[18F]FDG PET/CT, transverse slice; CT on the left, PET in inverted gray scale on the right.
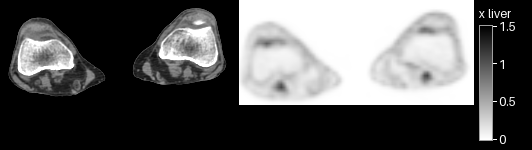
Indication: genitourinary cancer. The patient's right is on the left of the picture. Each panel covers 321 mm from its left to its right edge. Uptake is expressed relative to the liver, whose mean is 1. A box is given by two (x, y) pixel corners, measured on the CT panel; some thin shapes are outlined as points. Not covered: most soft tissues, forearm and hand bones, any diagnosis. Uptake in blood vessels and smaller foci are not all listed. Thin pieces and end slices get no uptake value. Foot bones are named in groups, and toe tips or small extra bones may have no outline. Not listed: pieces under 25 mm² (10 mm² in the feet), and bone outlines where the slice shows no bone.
Level of the knees.
Left femur, (159, 27)-(217, 66), mean uptake 0.1 times the liver's. The right femur is at (18, 38)-(73, 75), mean uptake 0.2 times the liver's. The left patella is at (193, 19)-(207, 24).